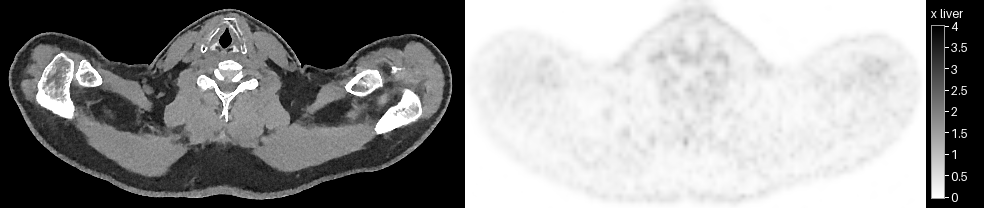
[18F]FDG PET/CT, axial view; left: CT; right: PET, darker meaning more uptake.
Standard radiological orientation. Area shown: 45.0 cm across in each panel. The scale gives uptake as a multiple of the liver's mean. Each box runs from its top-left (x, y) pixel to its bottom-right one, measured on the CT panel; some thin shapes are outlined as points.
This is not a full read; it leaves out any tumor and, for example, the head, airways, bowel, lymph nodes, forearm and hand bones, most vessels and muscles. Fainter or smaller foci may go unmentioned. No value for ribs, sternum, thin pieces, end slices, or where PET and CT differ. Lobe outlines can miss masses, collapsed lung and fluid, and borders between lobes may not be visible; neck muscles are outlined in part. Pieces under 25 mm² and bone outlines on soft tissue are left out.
Middle of the neck.
| Structure | Location | Uptake |
|---|---|---|
| left deep back muscles (part) | (235, 111) to (253, 137) | - |
| left clavicle | (342, 71) to (381, 93) | mean uptake 0.3 times the liver's |
| right clavicle | (75, 60) to (106, 85) | mean uptake 0.4 times the liver's |
| left scapula | (370, 105) to (418, 139) and (393, 66) to (414, 99) | mean uptake 0.3 times the liver's |
| right scapula | (35, 54) to (80, 130) | mean uptake 0.3 times the liver's |
| cervical vertebrae (parts of two levels) | (220, 60) to (240, 67) and outline (215, 68) (224, 76) (234, 76) (242, 71) (246, 82) (258, 80) (252, 95) (241, 93) (229, 103) (226, 116) (218, 97) (211, 90) (198, 87) (198, 76) (212, 79) | - |